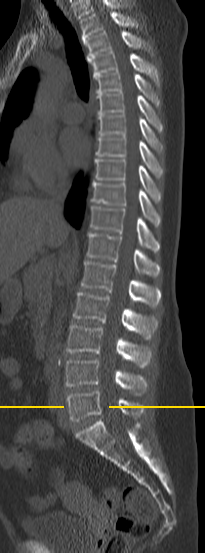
The yellow line on this side view shows where the following axial slice lies.
Level: L5.
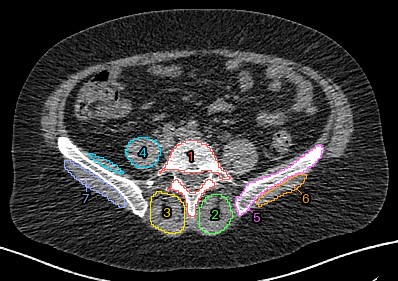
Transverse CT slice, soft-tissue window.
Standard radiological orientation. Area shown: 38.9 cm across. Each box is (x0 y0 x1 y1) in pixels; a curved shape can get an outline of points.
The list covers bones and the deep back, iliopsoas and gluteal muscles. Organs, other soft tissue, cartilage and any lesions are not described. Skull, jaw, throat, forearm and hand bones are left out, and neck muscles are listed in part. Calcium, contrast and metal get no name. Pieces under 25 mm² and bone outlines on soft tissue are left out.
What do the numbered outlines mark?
1: L5 vertebra
2: left deep back muscles
3: right deep back muscles
4: right psoas and iliacus
5: left ilium
6: left gluteus medius
7: right gluteus medius
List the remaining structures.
Right ilium: outline 62,134 88,159 111,173 132,180 146,201 144,215 133,212 115,187 65,156 58,147 58,137
Sacrum: (147 179 154 186)
Left psoas: (222 139 255 172)
Left iliacus: (258 170 271 176)